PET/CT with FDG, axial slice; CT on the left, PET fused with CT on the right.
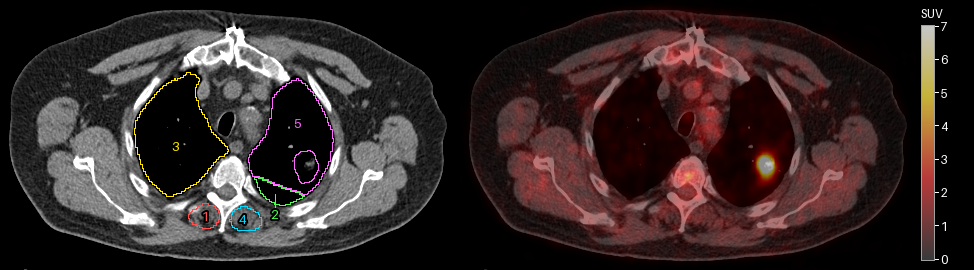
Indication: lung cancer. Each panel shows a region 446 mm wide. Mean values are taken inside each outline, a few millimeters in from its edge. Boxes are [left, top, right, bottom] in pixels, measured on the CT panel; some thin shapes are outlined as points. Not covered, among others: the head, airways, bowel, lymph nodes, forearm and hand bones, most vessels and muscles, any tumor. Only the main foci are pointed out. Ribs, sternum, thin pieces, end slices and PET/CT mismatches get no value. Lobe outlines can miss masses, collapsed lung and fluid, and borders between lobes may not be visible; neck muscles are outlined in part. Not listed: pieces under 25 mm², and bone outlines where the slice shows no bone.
The slice passes through the chest.
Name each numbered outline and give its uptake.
1: right deep back muscles, SUVmean about 0.9
2: left lower lobe
3: right upper lobe, SUVmean about 0.5
4: left deep back muscles, SUVmean about 1.0
5: left upper lobe, SUVmean about 0.5
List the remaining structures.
Left scapula: outline 368,169 380,171 382,175 378,179 366,180 356,198 325,218 326,226 297,224 309,217 320,217 352,198 358,192 363,175
Right scapula: outline 76,156 93,159 95,181 113,202 129,212 147,213 153,222 122,222 119,210 97,188 91,173 75,166; SUVmean about 1.2
Sternum: [200, 27, 266, 70]
Vertebrae (parts of two levels): [229, 157, 241, 165] and outline 228,160 244,172 241,193 247,201 228,212 220,230 222,214 208,194 215,194 225,202 236,196 236,188 230,182 219,187 214,185 217,168; SUVmean about 2.3
Right ribs: [134, 80, 156, 110] and [126, 132, 133, 157] and [131, 174, 148, 196] and [171, 203, 185, 208]
Left ribs: [276, 60, 288, 82] and [309, 77, 330, 110] and [329, 149, 338, 174] and [245, 176, 256, 195] and [288, 202, 315, 216]
There is a focus of increased uptake in the left lung field, in or next to the left upper lobe (peak over SUV 7, where the scale ends), at [296, 153, 315, 179].